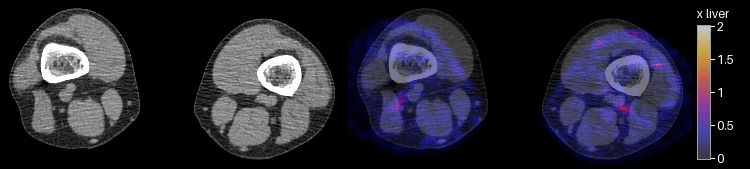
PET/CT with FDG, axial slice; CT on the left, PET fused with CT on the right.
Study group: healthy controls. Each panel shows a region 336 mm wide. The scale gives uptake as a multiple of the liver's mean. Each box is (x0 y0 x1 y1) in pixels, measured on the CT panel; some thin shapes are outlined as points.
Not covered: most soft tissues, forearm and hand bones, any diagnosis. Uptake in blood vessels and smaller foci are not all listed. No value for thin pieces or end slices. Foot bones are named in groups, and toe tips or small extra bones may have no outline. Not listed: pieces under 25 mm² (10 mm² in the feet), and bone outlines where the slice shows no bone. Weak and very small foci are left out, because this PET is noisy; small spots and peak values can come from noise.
The slice passes through the thighs.
Left femur, (257 55 300 95), about 0.2 x liver. The right femur is at (41 43 89 82), about 0.2 x liver.